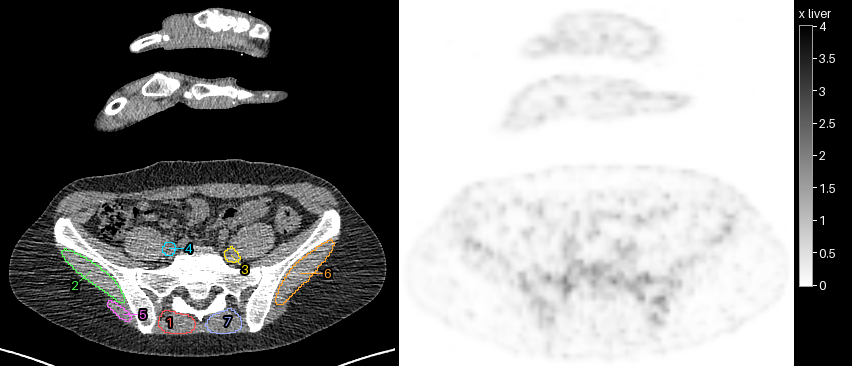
[18F]FDG PET/CT, axial view; CT on the left, PET in inverted gray scale on the right.
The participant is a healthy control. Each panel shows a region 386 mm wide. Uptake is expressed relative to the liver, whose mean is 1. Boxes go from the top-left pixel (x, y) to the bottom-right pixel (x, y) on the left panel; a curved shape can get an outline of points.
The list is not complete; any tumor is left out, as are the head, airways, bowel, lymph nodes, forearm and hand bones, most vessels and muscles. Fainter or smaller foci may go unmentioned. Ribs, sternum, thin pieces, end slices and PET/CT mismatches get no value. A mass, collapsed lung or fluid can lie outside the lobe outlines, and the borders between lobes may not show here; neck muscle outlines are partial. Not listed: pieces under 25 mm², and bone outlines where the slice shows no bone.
Pelvic level.
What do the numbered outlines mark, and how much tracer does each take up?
1: right paraspinal muscles, about 0.2 x liver
2: right gluteus medius, about 0.3 x liver
3: left iliac vein
4: right iliac vein
5: right gluteus maximus
6: left gluteus medius, about 0.2 x liver
7: left paraspinal muscles, about 0.2 x liver
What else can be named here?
Right iliac artery: (162, 234) to (172, 241)
Left iliopsoas muscle: (232, 222) to (317, 262); about 0.2 x liver
Right iliopsoas muscle: (82, 226) to (161, 265); about 0.2 x liver
Left iliac bone: outline (330, 210) (334, 210) (340, 219) (338, 232) (289, 266) (278, 280) (263, 324) (252, 332) (247, 322) (247, 303) (261, 282) (262, 266) (275, 265) (291, 256) (315, 232) (324, 213); about 0.8 x liver
Right iliac bone: outline (61, 217) (69, 219) (78, 235) (108, 262) (137, 270) (134, 276) (137, 286) (154, 307) (155, 321) (151, 332) (139, 330) (138, 320) (112, 273) (98, 262) (56, 241) (55, 226); about 0.7 x liver
Sacrum: (136, 254) to (260, 319); about 0.9 x liver